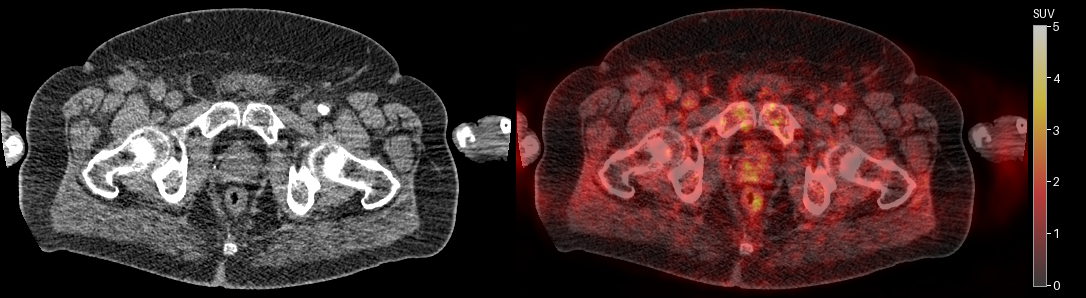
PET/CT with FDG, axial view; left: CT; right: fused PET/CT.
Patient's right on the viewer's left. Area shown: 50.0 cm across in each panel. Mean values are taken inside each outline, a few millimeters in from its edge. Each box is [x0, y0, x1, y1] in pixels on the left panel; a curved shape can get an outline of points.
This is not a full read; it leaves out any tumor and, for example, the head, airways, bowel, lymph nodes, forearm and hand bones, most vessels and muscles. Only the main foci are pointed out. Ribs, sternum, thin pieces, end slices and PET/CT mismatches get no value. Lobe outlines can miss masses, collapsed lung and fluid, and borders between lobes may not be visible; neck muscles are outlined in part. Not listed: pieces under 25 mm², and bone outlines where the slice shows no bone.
The slice passes through the pelvis.
Structures:
Left femoral artery: [318, 104, 328, 114]
Right femoral artery: [151, 84, 165, 98]
Left femoral vein: [301, 101, 317, 120]; mean SUV 1.4
Right femoral vein: [164, 92, 182, 108]; mean SUV 1.8
Left gluteus maximus: [255, 200, 414, 266]; mean SUV 0.8
Right gluteus maximus: [57, 187, 202, 259]; mean SUV 0.8
Left iliopsoas muscle: [337, 112, 370, 152]; mean SUV 0.8
Right iliopsoas muscle: [115, 95, 150, 126]; mean SUV 1.1
Left ischium: [288, 166, 319, 214]; mean SUV 1.4
Left pubis: [243, 104, 282, 143]; mean SUV 2.0
Right acetabulum, ischium and pubis: outline 222,102 237,107 238,121 211,137 196,126 185,132 185,191 178,202 166,201 152,175 168,160 179,159 183,154 172,131 188,126 216,103; mean SUV 1.6
Coccyx or lowest sacrum: [224, 242, 236, 254]
Left femur: [308, 142, 399, 208]; mean SUV 1.0
Right femur: [82, 126, 168, 197]; mean SUV 1.1